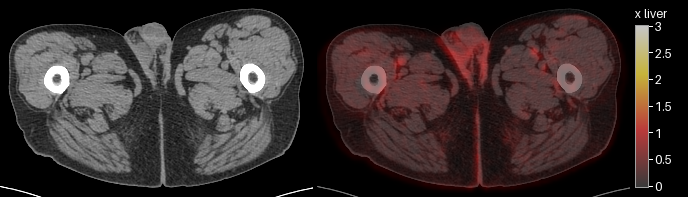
PET/CT with FDG, axial view; left: CT; right: fused PET/CT.
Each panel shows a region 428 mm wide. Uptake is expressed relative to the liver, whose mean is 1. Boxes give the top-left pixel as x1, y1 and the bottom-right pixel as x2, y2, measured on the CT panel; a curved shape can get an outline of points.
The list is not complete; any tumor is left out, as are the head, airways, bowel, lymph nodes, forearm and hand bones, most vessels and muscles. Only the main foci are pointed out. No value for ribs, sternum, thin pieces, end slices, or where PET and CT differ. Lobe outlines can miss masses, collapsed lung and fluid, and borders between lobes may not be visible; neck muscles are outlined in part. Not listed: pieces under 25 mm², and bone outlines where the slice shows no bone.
Upper thighs.
Anatomy and uptake:
- Left gluteus maximus: x1=199 y1=112 x2=268 y2=169; about 0.2 x liver
- Right gluteus maximus: x1=51 y1=114 x2=126 y2=169; about 0.2 x liver
- Left femur: x1=240 y1=63 x2=264 y2=92; about 0.2 x liver
- Right femur: x1=44 y1=65 x2=69 y2=93; about 0.3 x liver